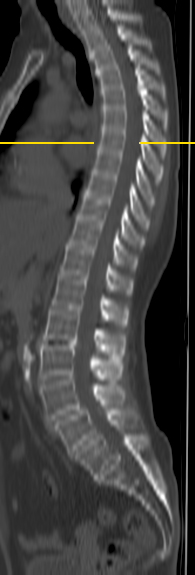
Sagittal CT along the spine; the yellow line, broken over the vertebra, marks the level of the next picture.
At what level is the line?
The line runs through the body of T7.
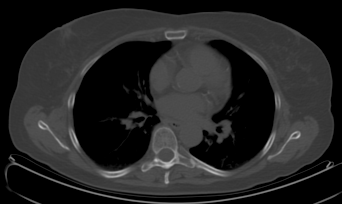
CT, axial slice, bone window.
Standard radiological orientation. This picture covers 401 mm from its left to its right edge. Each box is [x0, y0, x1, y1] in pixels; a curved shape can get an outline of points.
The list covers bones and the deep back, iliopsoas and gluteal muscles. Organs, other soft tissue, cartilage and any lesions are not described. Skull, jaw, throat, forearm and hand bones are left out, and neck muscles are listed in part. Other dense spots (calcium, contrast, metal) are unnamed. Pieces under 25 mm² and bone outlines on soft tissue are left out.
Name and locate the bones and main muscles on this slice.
| Structure | Location |
|---|---|
| part of T6 | [164, 172, 168, 183] |
| T7 vertebra | outline 161,127 172,131 177,153 185,157 193,167 175,163 168,168 155,165 145,171 141,170 145,162 154,158 168,162 174,156 169,148 162,148 157,153 152,148 154,133 |
| left 4th rib | [248, 52, 267, 70] |
| left 5th rib | [275, 93, 279, 110] |
| left 6th rib | [260, 132, 275, 157] |
| left 7th rib | outline 183,153 188,153 217,170 230,173 225,176 214,174 196,166 |
| right 4th rib | [81, 56, 98, 75] |
| right 5th rib | [68, 93, 73, 109] |
| right 6th rib | [69, 128, 79, 152] |
| right 7th rib | [98, 168, 131, 177] |
| sternum | [164, 30, 186, 39] |
| left scapula | [269, 131, 300, 158] |
| right scapula | [38, 121, 68, 149] |
| left deep back muscles | [171, 166, 198, 180] |
| right deep back muscles | [138, 168, 162, 183] |